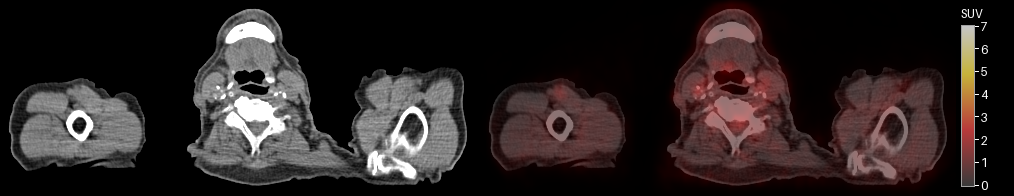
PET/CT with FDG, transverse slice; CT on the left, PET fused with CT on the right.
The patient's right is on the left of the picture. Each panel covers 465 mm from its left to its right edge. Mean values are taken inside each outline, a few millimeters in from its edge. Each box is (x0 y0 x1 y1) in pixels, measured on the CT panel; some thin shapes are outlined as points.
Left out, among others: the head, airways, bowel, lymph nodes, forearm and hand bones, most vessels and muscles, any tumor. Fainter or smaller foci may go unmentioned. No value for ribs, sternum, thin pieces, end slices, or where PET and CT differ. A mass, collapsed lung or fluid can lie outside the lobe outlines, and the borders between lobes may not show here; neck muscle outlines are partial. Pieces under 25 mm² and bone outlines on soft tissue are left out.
Level of the middle cervical spine.
| Structure | Location | Uptake |
|---|---|---|
| left paraspinal muscles (part) | (263 140 285 160) | mean SUV 0.6 |
| right paraspinal muscles (part) | (222 140 242 157) | mean SUV 0.7 |
| left clavicle | (368 152 377 172) | - |
| left humerus | (386 106 427 156) | mean SUV 0.5 |
| right humerus | (66 110 92 140) | mean SUV 0.4 |
| left scapula | (377 148 415 177) | mean SUV 0.6 |
| cervical vertebrae (parts of two levels) | (238 97 267 114) and outline 237,106 251,115 264,114 269,106 274,109 271,112 274,118 288,115 282,120 284,129 259,141 259,155 256,151 251,154 252,146 242,129 228,125 226,117 231,112 238,115 255,137 263,133 269,120 256,117 248,120 239,113 | - |